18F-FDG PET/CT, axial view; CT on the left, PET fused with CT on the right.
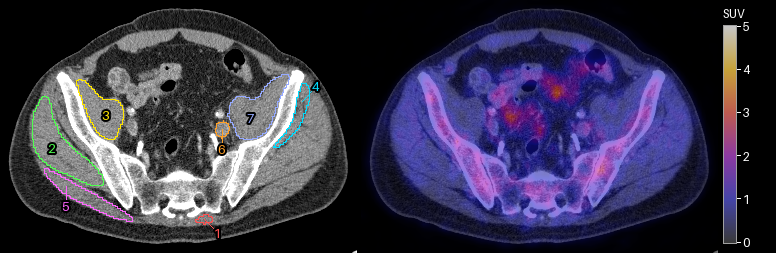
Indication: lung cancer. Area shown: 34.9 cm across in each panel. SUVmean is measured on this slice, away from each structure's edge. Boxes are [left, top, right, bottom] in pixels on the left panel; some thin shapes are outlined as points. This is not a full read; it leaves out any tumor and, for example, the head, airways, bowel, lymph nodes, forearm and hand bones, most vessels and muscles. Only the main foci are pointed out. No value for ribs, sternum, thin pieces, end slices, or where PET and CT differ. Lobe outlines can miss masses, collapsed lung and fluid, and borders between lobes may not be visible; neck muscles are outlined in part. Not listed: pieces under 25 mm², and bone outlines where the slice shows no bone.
Pelvis.
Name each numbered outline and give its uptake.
1: left deep back muscles
2: right gluteus medius, SUVmean 0.9
3: right iliopsoas, SUVmean 0.7
4: left gluteus minimus, SUVmean 0.9
5: right gluteus maximus, SUVmean 0.6
6: left iliac vein
7: left iliopsoas, SUVmean 0.9
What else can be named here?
Left iliac artery: [215, 109, 223, 118]
Right iliac artery: [127, 106, 134, 115]
Right iliac vein: [126, 119, 137, 135]
Right deep back muscles: [147, 213, 172, 224]
Left gluteus maximus: outline 298,173 309,174 299,189 246,215 230,218 266,186; SUVmean 0.7
Left gluteus medius: outline 313,97 322,103 328,123 328,136 320,155 299,167 276,173 263,184 253,184 261,166 279,153 303,127; SUVmean 0.9
Right gluteus minimus: outline 53,85 57,86 60,93 66,118 88,152 81,150 59,125 52,107 50,91; SUVmean 0.9
Left ilium: outline 295,69 303,74 303,79 295,97 291,121 260,160 245,193 230,205 226,188 235,165 235,153 241,143 262,136 275,121 281,96; SUVmean 1.6
Right ilium: outline 61,71 74,83 92,130 112,143 122,156 118,159 132,193 132,204 128,209 113,195 95,156 70,122 61,86 56,79; SUVmean 1.7
Sacrum: [121, 153, 235, 216]; SUVmean 1.4